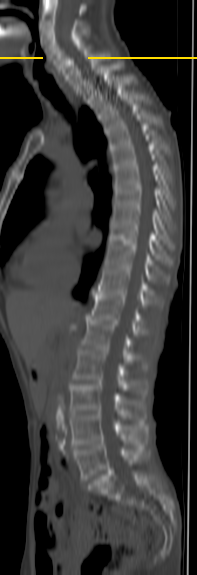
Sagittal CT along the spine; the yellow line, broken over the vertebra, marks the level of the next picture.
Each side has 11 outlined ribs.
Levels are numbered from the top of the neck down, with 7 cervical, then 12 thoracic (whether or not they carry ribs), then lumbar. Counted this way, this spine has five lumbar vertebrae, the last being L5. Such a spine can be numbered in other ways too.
Level: C5.
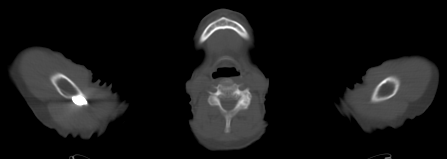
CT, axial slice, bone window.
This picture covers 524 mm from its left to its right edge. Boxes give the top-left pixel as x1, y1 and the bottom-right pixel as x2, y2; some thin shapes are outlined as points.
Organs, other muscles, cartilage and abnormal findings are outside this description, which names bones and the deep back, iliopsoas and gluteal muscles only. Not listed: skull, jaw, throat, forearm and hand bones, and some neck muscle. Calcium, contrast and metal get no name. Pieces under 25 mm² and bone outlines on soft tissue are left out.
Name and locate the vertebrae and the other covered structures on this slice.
[{"structure": "part of C4", "location": "x1=222 y1=78 x2=231 y2=83"}, {"structure": "C5", "location": "x1=208 y1=84 x2=251 y2=108"}, {"structure": "part of C6", "location": "outline 244,99 249,99 247,107 240,109 230,118 229,131 226,132 226,118 221,109 230,111 239,101"}, {"structure": "left humerus", "location": "x1=371 y1=75 x2=400 y2=102"}, {"structure": "right humerus", "location": "x1=49 y1=71 x2=87 y2=106"}, {"structure": "left paraspinal muscles (part)", "location": "x1=233 y1=121 x2=244 y2=132"}, {"structure": "right paraspinal muscles (part)", "location": "x1=209 y1=123 x2=218 y2=131"}]